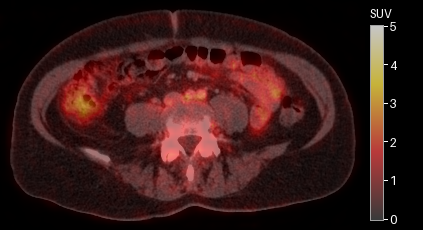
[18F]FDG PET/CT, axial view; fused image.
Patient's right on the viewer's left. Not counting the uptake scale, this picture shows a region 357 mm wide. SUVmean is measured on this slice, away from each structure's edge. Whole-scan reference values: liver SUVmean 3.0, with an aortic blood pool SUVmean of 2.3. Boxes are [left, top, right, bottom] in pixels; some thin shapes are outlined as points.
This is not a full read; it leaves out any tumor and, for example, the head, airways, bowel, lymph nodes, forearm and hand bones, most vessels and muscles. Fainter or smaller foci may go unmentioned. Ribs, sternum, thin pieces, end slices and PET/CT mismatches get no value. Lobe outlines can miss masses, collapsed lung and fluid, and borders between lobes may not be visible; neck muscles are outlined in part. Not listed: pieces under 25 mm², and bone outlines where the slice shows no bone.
Level of the iliac crests.
[{"structure": "left common iliac artery", "location": "[197, 90, 206, 98]"}, {"structure": "right common iliac artery", "location": "[185, 90, 193, 98]"}, {"structure": "inferior vena cava", "location": "[165, 92, 181, 101]"}, {"structure": "left deep back muscles", "location": "[199, 158, 256, 195]", "uptake": "SUVmean 0.6"}, {"structure": "right deep back muscles", "location": "[122, 161, 184, 198]", "uptake": "SUVmean 0.7"}, {"structure": "left psoas", "location": "[213, 95, 246, 129]", "uptake": "SUVmean 0.7"}, {"structure": "right psoas", "location": "[127, 104, 159, 134]", "uptake": "SUVmean 0.8"}, {"structure": "right ilium", "location": "[80, 147, 109, 163]"}, {"structure": "vertebrae (parts of two levels)", "location": "[153, 118, 219, 160] and [200, 149, 210, 155] and [168, 150, 178, 160] and [187, 165, 192, 178]", "uptake": "SUVmean 1.2"}]